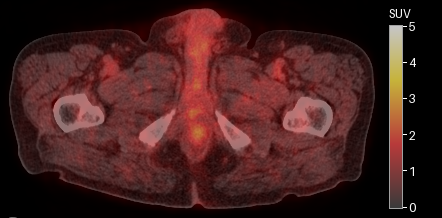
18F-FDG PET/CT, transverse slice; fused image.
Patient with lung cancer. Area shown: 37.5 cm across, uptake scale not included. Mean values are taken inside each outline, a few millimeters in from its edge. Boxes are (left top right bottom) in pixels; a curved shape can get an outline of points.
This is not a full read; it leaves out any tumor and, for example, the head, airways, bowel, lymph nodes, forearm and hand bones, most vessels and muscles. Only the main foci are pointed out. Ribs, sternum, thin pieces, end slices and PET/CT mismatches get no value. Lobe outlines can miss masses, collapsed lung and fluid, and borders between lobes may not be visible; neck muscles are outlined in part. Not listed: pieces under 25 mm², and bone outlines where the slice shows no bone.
Pelvic level.
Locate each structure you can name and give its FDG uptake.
[{"structure": "left gluteus maximus", "location": "(217 146 338 193)", "uptake": "SUVmean 0.6"}, {"structure": "right gluteus maximus", "location": "(47 140 173 191)", "uptake": "SUVmean 0.6"}, {"structure": "left inferior pubic (ischiopubic) ramus and ischium", "location": "(216 109 249 150)", "uptake": "SUVmean 0.9"}, {"structure": "right inferior pubic (ischiopubic) ramus and ischium", "location": "(139 109 173 145)", "uptake": "SUVmean 0.7"}, {"structure": "left femur", "location": "(283 97 332 136)", "uptake": "SUVmean 0.8"}, {"structure": "right femur", "location": "(53 93 103 132)", "uptake": "SUVmean 0.7"}]